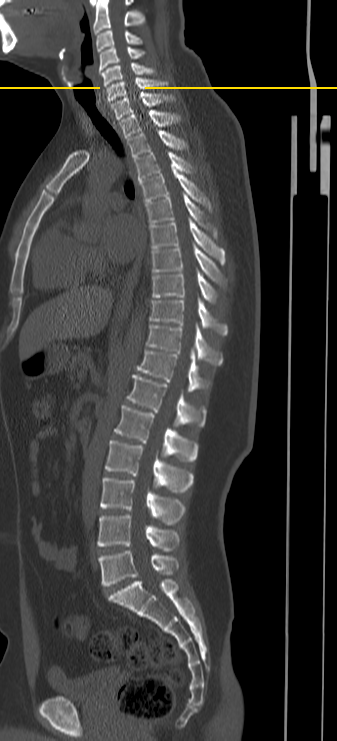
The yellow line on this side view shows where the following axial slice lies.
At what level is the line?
The line crosses the C6 vertebral body.
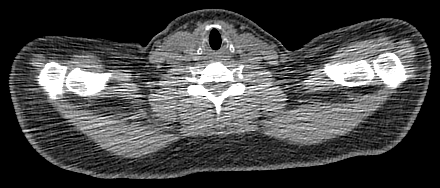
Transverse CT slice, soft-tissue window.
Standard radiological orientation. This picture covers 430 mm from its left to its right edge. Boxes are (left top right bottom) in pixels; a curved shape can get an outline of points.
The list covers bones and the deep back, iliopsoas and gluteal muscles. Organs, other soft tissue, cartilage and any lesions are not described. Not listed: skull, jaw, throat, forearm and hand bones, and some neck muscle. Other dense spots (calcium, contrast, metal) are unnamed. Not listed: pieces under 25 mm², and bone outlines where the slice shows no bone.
[{"structure": "C6", "location": "(190 64 242 81) and outline 200,87 205,88 215,98 222,96 224,91 230,87 242,90 242,92 229,93 220,102 219,109 216,109 215,102 202,93 196,93 195,95 189,93 189,91 and (187 78 195 81)"}, {"structure": "part of C7", "location": "(232 84 245 90) and (187 85 199 90)"}, {"structure": "left clavicle", "location": "(323 61 373 85)"}, {"structure": "right clavicle", "location": "(65 68 113 94)"}, {"structure": "left scapula", "location": "(373 53 406 88)"}, {"structure": "right scapula", "location": "(38 63 66 99)"}, {"structure": "left paraspinal muscles (part)", "location": "(226 98 255 127)"}, {"structure": "right paraspinal muscles (part)", "location": "(181 101 211 129)"}]